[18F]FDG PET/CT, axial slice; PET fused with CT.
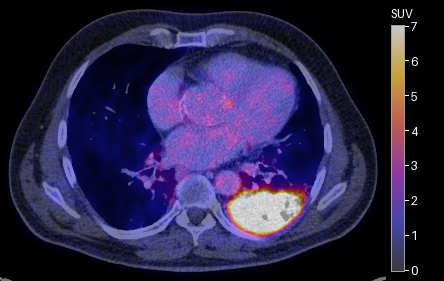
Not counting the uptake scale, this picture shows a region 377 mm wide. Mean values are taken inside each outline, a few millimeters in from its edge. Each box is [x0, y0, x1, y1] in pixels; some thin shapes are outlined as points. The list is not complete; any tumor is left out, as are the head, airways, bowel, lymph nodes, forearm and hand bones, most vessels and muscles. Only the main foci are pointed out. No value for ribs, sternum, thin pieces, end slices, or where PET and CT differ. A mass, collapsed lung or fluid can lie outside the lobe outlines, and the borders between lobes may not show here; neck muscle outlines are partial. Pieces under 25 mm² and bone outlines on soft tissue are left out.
Thoracic level.
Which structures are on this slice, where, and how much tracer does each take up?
Structures:
Left lower lobe: [276, 161, 316, 184] and [270, 176, 287, 186] and [259, 164, 274, 171] and [253, 175, 262, 181]
Right lower lobe: [74, 141, 176, 229]; SUVmean 0.9
Right middle lobe: [68, 45, 184, 165]; SUVmean 0.6
Left upper lobe: [260, 64, 322, 168]; SUVmean 0.9
Myocardium: outline 263,67 287,70 294,79 296,100 281,131 262,145 246,146 243,142 268,129 282,112 286,101 285,81 274,74 258,78 234,103 220,100 218,93; SUVmean 1.8
Left atrium: [168, 124, 242, 168]; SUVmean 2.0
Right atrium: [145, 69, 182, 129]; SUVmean 1.9
Left ventricle: [211, 75, 285, 141]; SUVmean 2.0
Right ventricle: [188, 52, 265, 94]; SUVmean 1.5
Aorta: [181, 90, 208, 121] and [215, 170, 240, 195]; SUVmean 2.2
Left deep back muscles: [201, 230, 239, 251]; SUVmean 1.0
Right deep back muscles: [151, 229, 190, 251]; SUVmean 0.8
Left scapula: [318, 184, 345, 209]
Right scapula: outline 44,183 57,189 63,200 78,217 70,214 50,197 45,191
Sternum: [173, 32, 207, 46]
Vertebrae (parts of two levels): [197, 178, 216, 208] and [178, 212, 188, 222] and [201, 215, 213, 223] and [177, 219, 214, 240]
Right ribs: [68, 62, 87, 97] and [58, 122, 65, 148] and [63, 158, 74, 188] and outline 175,202 179,205 179,212 163,229 153,234 115,237 104,229 103,226 125,232 144,229 163,218
Left ribs: [298, 62, 319, 100] and [325, 126, 330, 152] and [311, 170, 324, 203] and outline 217,205 231,224 256,238 243,237 228,230 213,213
An area of increased uptake lies in the chest, left of the midline, next to a left rib, covering [227, 186, 304, 235]; peak above SUV 7, the top of the scale.